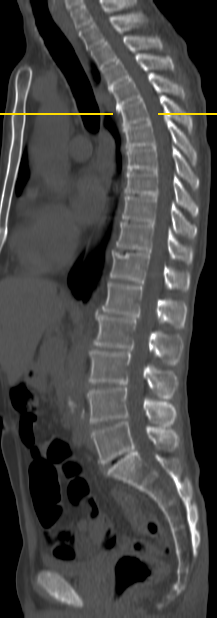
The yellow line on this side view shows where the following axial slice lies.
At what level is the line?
The line crosses the T6 vertebral body.
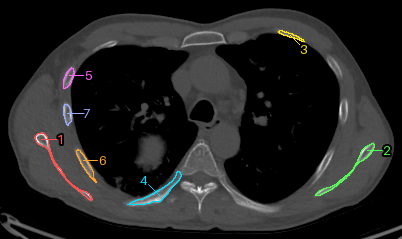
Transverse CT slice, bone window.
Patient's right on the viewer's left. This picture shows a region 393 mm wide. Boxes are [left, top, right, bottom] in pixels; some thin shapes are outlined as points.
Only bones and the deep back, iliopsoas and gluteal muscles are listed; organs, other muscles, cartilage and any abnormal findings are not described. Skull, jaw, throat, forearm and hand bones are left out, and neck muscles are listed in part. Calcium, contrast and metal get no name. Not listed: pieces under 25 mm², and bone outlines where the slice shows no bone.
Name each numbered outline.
1: right scapula
2: left scapula
3: left 3rd rib
4: right 7th rib
5: right 4th rib
6: right 6th rib
7: right 5th rib
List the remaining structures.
T6 vertebra: [181, 142, 218, 176] and [181, 184, 216, 208]
Part of T7: [183, 182, 193, 186] and [205, 182, 214, 186]
Left 4th rib: [328, 58, 342, 78]
Left 5th rib: [339, 100, 347, 124]
Left 6th rib: [311, 151, 332, 184]
Left 7th rib: outline 221,172 225,181 240,195 275,210 265,212 239,204 218,179
Right 3rd rib: [93, 41, 115, 52]
Sternum: [181, 31, 225, 46]
Left deep back muscles: [205, 195, 239, 217]
Right deep back muscles: [162, 193, 195, 215]